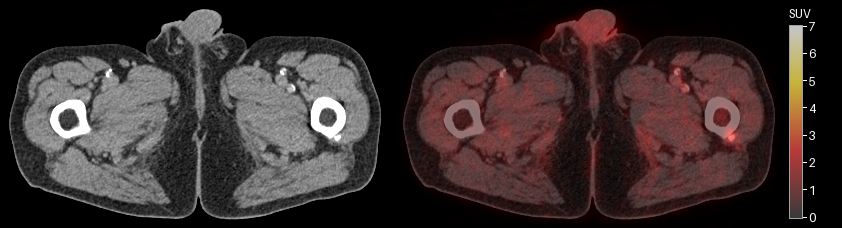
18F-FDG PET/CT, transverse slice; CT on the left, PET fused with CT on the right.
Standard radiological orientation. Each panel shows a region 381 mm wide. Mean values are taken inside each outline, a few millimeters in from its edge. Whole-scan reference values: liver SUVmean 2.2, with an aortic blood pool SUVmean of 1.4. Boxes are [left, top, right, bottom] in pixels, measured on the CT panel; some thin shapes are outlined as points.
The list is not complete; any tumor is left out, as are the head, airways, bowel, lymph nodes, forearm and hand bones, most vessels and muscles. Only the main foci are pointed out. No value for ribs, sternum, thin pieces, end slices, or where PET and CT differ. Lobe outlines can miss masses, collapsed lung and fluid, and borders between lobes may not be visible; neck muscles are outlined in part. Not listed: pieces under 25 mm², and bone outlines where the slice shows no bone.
Upper thighs.
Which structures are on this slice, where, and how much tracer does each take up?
| Structure | Location | Uptake |
|---|---|---|
| left gluteus maximus | [240, 152, 347, 203] | SUVmean 0.7 |
| right gluteus maximus | [50, 152, 162, 202] | SUVmean 0.6 |
| left femur | [311, 96, 345, 138] | SUVmean 1.0 |
| right femur | [50, 99, 90, 137] | SUVmean 0.7 |